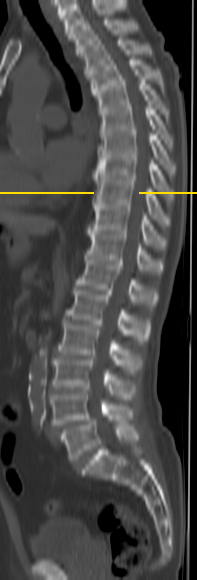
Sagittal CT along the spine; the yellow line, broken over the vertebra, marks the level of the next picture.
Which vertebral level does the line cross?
The line crosses the T9 vertebral body.
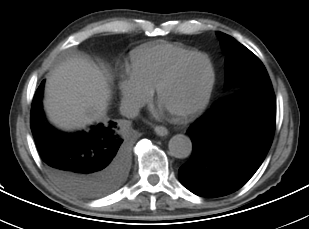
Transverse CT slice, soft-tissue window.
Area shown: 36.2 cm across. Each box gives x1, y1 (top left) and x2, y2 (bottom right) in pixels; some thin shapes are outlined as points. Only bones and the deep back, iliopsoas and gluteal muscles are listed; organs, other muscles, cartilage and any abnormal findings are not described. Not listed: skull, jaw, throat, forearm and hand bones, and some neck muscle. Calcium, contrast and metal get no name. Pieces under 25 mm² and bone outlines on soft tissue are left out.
Labeled structures:
Part of T8: x1=151 y1=196 x2=155 y2=209
T9 vertebra: x1=127 y1=146 x2=177 y2=198
Left 6th rib: x1=244 y1=41 x2=262 y2=59
Left 7th rib: x1=276 y1=96 x2=282 y2=129
Left 8th rib: outline 268,158 268,162 260,176 245,192 238,196 242,188
Left 9th rib: outline 172,172 173,177 185,189 199,198 199,202 194,202 181,196 180,190 169,180
Right 6th rib: x1=62 y1=37 x2=76 y2=48
Right 7th rib: x1=27 y1=76 x2=35 y2=102
Right 8th rib: x1=27 y1=136 x2=40 y2=167
Right 9th rib: x1=92 y1=188 x2=126 y2=206
Sternum: x1=147 y1=28 x2=165 y2=35
Left deep back muscles: x1=157 y1=195 x2=187 y2=209
Right deep back muscles: x1=118 y1=194 x2=148 y2=209